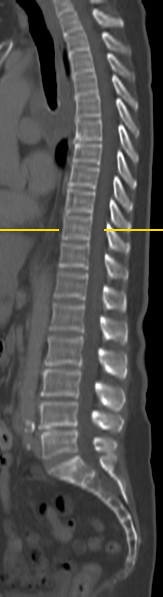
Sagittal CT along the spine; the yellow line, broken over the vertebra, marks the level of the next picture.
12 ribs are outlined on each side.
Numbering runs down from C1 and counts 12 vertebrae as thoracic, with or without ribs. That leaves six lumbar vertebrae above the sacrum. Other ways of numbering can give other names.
The line crosses the T11 vertebral body.
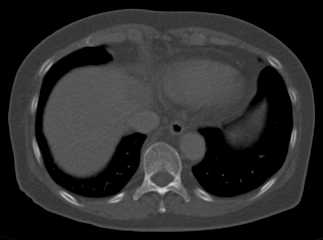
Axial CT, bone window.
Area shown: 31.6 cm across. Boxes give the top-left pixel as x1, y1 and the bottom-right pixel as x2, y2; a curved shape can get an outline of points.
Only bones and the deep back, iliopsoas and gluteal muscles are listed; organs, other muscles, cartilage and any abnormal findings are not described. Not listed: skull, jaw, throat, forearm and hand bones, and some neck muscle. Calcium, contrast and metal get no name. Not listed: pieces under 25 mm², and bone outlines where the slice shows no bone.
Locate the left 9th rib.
At x1=289 y1=128 x2=296 y2=149.
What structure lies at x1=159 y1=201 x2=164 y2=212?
Part of T10.
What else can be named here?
Right 7th rib: x1=38 y1=59 x2=51 y2=75
Right 6th rib: x1=82 y1=36 x2=91 y2=46
Left 11th rib: x1=194 y1=188 x2=212 y2=200
Left 7th rib: x1=268 y1=58 x2=281 y2=69
Right 9th rib: x1=32 y1=141 x2=41 y2=164
Right 10th rib: x1=60 y1=191 x2=84 y2=206
Right deep back muscles: x1=108 y1=196 x2=156 y2=217
T11 vertebra: x1=132 y1=142 x2=190 y2=201
Left 8th rib: x1=288 y1=88 x2=295 y2=103
Left 10th rib: x1=249 y1=179 x2=275 y2=200
Right 11th rib: x1=109 y1=191 x2=125 y2=201
Left deep back muscles: x1=166 y1=196 x2=219 y2=215
Right 8th rib: x1=31 y1=96 x2=37 y2=113